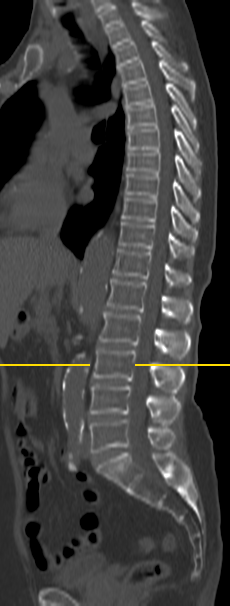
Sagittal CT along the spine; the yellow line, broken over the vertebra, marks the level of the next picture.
The slice is at L3.
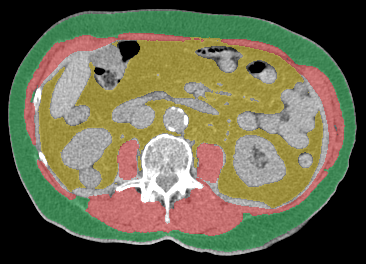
Axial CT, soft-tissue window, with three tissues tinted.
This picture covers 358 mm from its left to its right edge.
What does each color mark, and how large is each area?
Yellow: visceral fat, 184 cm²
Red: skeletal muscle, 116 cm²
Green: subcutaneous fat, 159 cm²